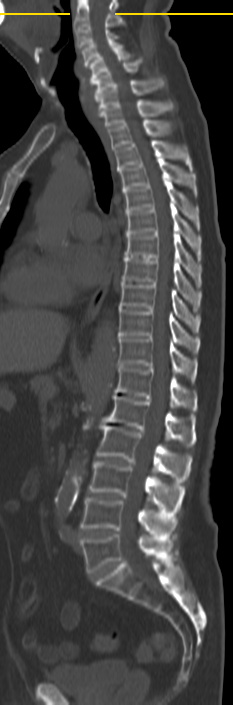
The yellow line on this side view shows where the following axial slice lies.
The line crosses the C2 vertebral body.
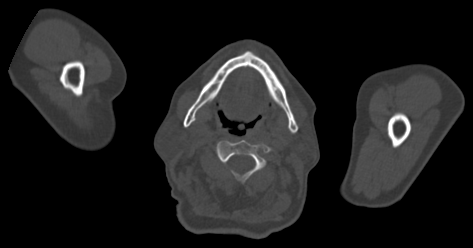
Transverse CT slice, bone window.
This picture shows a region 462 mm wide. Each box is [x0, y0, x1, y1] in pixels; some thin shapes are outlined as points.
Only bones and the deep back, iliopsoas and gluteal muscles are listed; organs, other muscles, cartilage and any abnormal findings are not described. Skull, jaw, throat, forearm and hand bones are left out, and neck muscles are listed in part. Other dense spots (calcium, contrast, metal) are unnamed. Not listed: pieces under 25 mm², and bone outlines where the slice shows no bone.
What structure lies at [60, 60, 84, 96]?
Right humerus.
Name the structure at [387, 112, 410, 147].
Left humerus.
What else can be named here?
C2: outline 242,140 250,144 266,144 270,149 263,167 253,171 243,182 237,178 252,171 256,160 250,154 234,153 224,162 216,150 219,141 236,143